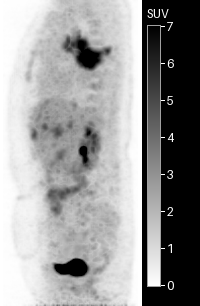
FDG PET maximum intensity projection (MIP), seen from the left side, from the shoulders to the upper thighs; darker means more uptake.
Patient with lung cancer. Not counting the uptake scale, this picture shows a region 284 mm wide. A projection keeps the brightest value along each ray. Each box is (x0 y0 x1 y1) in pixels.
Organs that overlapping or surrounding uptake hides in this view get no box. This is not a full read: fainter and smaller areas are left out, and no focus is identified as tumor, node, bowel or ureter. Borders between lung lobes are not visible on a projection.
| Structure | Location | Uptake |
|---|---|---|
| heart | (32 62 80 110) | peak SUV 2.7 in this picture |
| liver | (26 92 107 185) | projected value about SUV 2.7 |
| urinary bladder | (46 256 91 279) | peak above SUV 7, the top of the scale |
| kidney region | (67 118 104 180) | peak above SUV 7, the top of the scale |
Increased uptake at the level of the chest covers (62 29 112 72) (peak above SUV 7, the top of the scale). Focal uptake at the level of the abdomen, at (52 125 62 136): peak SUV 5.0 in this picture. Focal uptake at the level of the abdomen, at (31 131 36 137): peak SUV 4.8 in this picture.
Further areas of uptake project over the abdomen or pelvis at (47 185 80 200) and (51 202 60 213); brightest of these: peak SUV 5.0 in this picture.